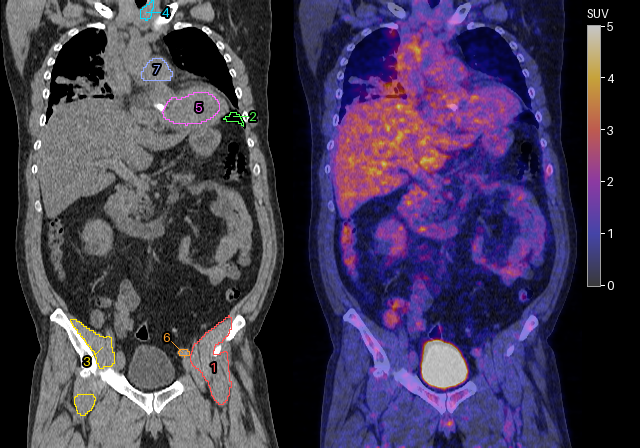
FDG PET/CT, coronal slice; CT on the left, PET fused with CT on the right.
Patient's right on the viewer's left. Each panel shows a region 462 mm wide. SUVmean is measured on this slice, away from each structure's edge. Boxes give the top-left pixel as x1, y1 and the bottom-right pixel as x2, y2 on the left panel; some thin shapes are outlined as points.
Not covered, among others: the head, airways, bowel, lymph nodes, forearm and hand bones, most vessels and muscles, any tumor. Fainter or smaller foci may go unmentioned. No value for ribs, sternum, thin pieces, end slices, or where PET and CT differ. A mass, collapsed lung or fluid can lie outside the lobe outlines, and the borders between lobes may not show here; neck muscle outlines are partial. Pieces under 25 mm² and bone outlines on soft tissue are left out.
The plane lies in the middle of the trunk.
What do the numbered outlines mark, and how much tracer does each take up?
1: left iliopsoas muscle, mean SUV 0.9
2: lower lobe of the left lung
3: right iliopsoas muscle, mean SUV 0.9
4: left lobe of the thyroid, mean SUV 1.6
5: left ventricle, mean SUV 2.0
6: left external iliac artery
7: pulmonary artery, mean SUV 1.9
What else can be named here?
Bladder: x1=128 y1=352 x2=173 y2=389; peak above the display maximum of SUV 5
Right kidney: x1=82 y1=219 x2=111 y2=254; mean SUV 1.7
Liver: x1=37 y1=97 x2=184 y2=216; mean SUV 2.7
Lower lobe of the right lung: outline 51,94 58,94 59,96 56,102 50,103 51,111 46,119 47,111 49,108 49,97 51,96
Middle lobe of the right lung: x1=51 y1=81 x2=65 y2=95 and x1=66 y1=92 x2=72 y2=100 and x1=88 y1=77 x2=97 y2=80 and x1=70 y1=77 x2=74 y2=78
Upper lobe of the left lung: x1=164 y1=28 x2=236 y2=106; mean SUV 0.6
Upper lobe of the right lung: x1=51 y1=28 x2=105 y2=80; mean SUV 0.7
Pancreas: x1=124 y1=187 x2=150 y2=216 and x1=171 y1=172 x2=194 y2=185; mean SUV 1.6
Stomach with its contents: x1=188 y1=129 x2=220 y2=156; mean SUV 1.7
Right lobe of the thyroid: x1=126 y1=0 x2=139 y2=20; mean SUV 1.1
Heart muscle: outline 197,82 198,84 211,86 224,97 227,103 226,113 212,125 202,126 194,130 173,130 163,125 163,118 173,124 184,124 185,126 188,124 201,124 218,113 220,103 208,91 193,91 180,98 174,96 177,90; mean SUV 1.8
Right atrium: x1=130 y1=103 x2=153 y2=123; mean SUV 2.0
Aorta: x1=127 y1=41 x2=149 y2=74 and x1=149 y1=86 x2=163 y2=98; mean SUV 1.8
Right external iliac artery: x1=116 y1=351 x2=122 y2=357
Left external iliac or femoral vein: x1=182 y1=356 x2=191 y2=372
Right external iliac vein: x1=115 y1=356 x2=123 y2=370; mean SUV 1.1
Portal or splenic vein: outline 112,154 117,154 126,168 138,178 142,178 148,184 148,188 132,185 109,166 96,166 95,161 102,157 111,157 and x1=167 y1=184 x2=173 y2=188; mean SUV 2.3
Right gluteus medius: x1=52 y1=343 x2=57 y2=357
Right gluteus minimus: x1=55 y1=326 x2=73 y2=366; mean SUV 0.8
Left pubis: x1=154 y1=381 x2=182 y2=413; mean SUV 1.7
Left iliac bone: x1=227 y1=315 x2=243 y2=338 and x1=214 y1=345 x2=219 y2=353; mean SUV 1.6
Right iliac bone and acetabulum: outline 58,307 76,333 83,339 94,358 95,370 94,372 90,370 86,376 82,376 84,367 80,361 80,354 75,350 68,332 62,325 51,320 52,313; mean SUV 1.4
Right pelvic bone: outline 107,369 111,369 118,377 126,379 135,390 143,394 151,394 150,404 152,410 147,413 136,402 117,391 108,381 102,378 101,373 104,373; mean SUV 1.6
Left clavicle: x1=155 y1=4 x2=176 y2=27; mean SUV 0.8
Right clavicle: x1=95 y1=4 x2=111 y2=18; mean SUV 0.5
Right ribs: x1=87 y1=22 x2=104 y2=29 and x1=68 y1=30 x2=76 y2=36 and x1=54 y1=45 x2=61 y2=50 and x1=48 y1=58 x2=53 y2=65 and x1=44 y1=71 x2=50 y2=80 and x1=43 y1=90 x2=48 y2=98 and x1=40 y1=114 x2=45 y2=125 and x1=34 y1=141 x2=39 y2=147 and x1=32 y1=165 x2=36 y2=171 and x1=35 y1=201 x2=40 y2=211
Left ribs: x1=173 y1=22 x2=189 y2=29 and x1=202 y1=28 x2=210 y2=35 and x1=216 y1=43 x2=223 y2=50 and x1=224 y1=54 x2=229 y2=61 and x1=229 y1=69 x2=234 y2=76 and x1=235 y1=88 x2=240 y2=98 and x1=242 y1=112 x2=248 y2=121 and x1=248 y1=139 x2=252 y2=145 and x1=253 y1=163 x2=258 y2=173
Increased uptake in or close to the bladder lies at x1=128 y1=339 x2=173 y2=387; peak above the display maximum of SUV 5.
A focus of increased uptake lies in the chest, right of the midline, next to the aorta, at x1=121 y1=47 x2=125 y2=53; SUV up to 4.3 here. A focus of increased uptake lies in the chest, right of the midline, next to the middle lobe of the right lung, at x1=92 y1=84 x2=96 y2=85; SUV up to 3.8 here.